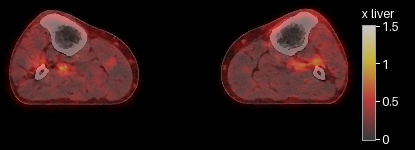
[18F]FDG PET/CT, axial slice; PET fused with CT.
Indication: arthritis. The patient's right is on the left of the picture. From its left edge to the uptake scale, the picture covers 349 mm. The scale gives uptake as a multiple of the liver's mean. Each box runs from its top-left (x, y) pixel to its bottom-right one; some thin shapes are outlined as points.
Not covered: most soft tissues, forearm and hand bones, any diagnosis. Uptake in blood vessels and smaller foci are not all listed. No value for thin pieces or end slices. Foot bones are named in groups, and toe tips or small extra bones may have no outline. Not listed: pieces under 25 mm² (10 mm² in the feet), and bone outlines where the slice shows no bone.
The slice passes through the lower legs.
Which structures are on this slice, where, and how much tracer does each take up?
| Structure | Location | Uptake |
|---|---|---|
| left fibula | (314, 66) to (324, 79) | - |
| right fibula | (35, 64) to (48, 79) | - |
| left tibia | (270, 10) to (316, 55) | mean uptake 0.1 times the liver's |
| right tibia | (41, 12) to (86, 55) | mean uptake 0.1 times the liver's |